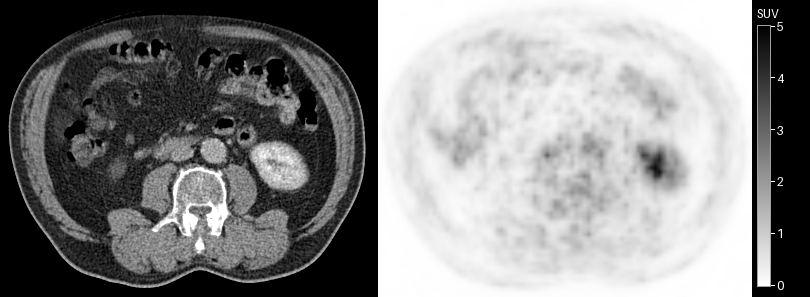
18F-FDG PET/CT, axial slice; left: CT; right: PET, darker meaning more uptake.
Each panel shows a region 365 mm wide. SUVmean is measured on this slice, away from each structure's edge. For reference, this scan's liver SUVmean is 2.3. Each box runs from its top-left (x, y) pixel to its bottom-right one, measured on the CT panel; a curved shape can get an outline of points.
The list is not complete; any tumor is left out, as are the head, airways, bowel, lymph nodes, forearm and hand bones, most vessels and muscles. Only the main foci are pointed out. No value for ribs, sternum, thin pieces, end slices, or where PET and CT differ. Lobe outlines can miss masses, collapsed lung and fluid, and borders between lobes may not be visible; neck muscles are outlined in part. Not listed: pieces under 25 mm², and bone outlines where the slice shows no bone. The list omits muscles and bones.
Abdomen.
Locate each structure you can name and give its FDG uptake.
Anatomy and uptake:
- Left kidney: (251, 141) to (307, 190); mean SUV 2.5, similar to the liver
- Aorta: (200, 138) to (225, 162); mean SUV 1.8, below the liver
- IVC: (171, 146) to (193, 160); mean SUV 1.4, below the liver
On PET there is increased uptake at (272, 156) to (282, 175), in or next to the left kidney (SUV up to 4.8 here).